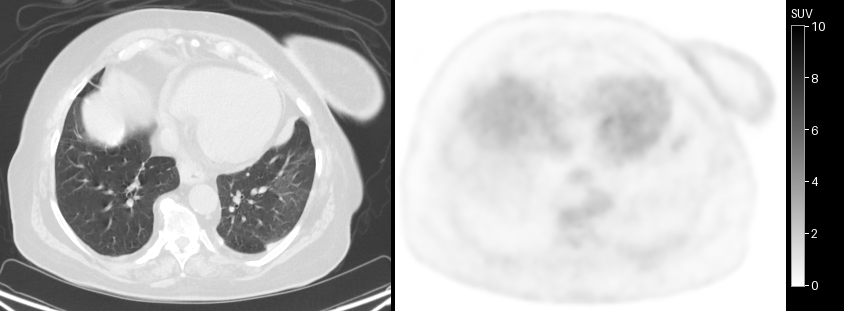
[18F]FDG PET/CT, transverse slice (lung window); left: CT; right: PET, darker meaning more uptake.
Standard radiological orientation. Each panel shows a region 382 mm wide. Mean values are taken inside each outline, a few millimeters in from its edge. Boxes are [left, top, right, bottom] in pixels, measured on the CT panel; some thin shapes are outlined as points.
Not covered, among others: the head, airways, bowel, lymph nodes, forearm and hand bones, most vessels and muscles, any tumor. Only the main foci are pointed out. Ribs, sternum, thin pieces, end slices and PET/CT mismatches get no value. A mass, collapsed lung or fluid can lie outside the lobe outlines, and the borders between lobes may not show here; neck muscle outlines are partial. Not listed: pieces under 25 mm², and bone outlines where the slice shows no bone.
Level of the lung bases and upper abdomen.
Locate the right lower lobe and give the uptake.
At [55, 96, 179, 256]; SUVmean about 0.8.
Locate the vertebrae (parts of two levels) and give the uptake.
At [163, 205, 198, 249] and [170, 249, 198, 266]; SUVmean about 1.8.
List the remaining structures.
Right ribs: [70, 82, 83, 99] and [51, 132, 58, 157] and [52, 204, 89, 255] and [136, 232, 165, 263]
Left ventricle: [207, 86, 272, 151]; SUVmean about 2.4
Right middle lobe: [78, 68, 105, 96]
Right deep back muscles: [136, 256, 176, 278]; SUVmean about 0.8
Right ventricle: [171, 67, 249, 118]; SUVmean about 1.4
Liver: [84, 102, 122, 144] and [109, 77, 140, 104]; SUVmean about 2.4
Aorta: [189, 185, 217, 213]; SUVmean about 1.7
Left ribs: [298, 101, 310, 116] and [316, 150, 321, 176] and outline 295,230 294,237 276,256 261,265 245,264 259,260 273,251 and [199, 230, 214, 251]
Left deep back muscles: [187, 256, 228, 276]; SUVmean about 0.8
Inferior vena cava: [160, 128, 177, 152]; SUVmean about 1.6
Myocardium: outline 249,78 265,80 276,89 281,101 277,125 270,139 254,156 239,162 221,161 199,140 198,120 227,91; SUVmean about 1.8
Left lower lobe: [217, 119, 314, 253]; SUVmean about 0.6